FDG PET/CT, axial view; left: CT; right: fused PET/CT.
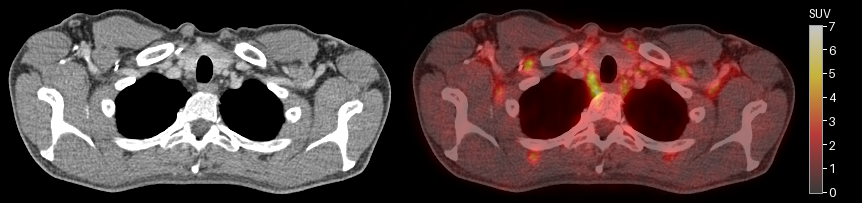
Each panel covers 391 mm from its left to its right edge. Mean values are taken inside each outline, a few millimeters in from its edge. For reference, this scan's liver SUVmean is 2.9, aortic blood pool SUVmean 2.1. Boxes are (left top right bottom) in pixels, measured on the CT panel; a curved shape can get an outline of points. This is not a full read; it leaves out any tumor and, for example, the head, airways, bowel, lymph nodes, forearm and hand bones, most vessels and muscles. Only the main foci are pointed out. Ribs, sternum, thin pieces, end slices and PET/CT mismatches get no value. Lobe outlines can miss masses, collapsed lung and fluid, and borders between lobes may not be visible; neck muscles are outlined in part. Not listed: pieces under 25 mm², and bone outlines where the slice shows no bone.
The slice passes through the thoracic inlet.
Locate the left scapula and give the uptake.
Outline 353,100 359,101 362,108 347,122 346,155 354,163 344,170 342,154 335,143 329,141 311,146 335,130 340,107; SUVmean 1.0.
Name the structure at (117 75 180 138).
Right upper lobe, SUVmean 0.8, well below the liver.
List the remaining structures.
Left ribs: (268 84 287 97) and (285 109 299 121) and outline 218,118 223,126 249,141 289,141 282,148 272,151 245,148 219,129 216,122
Right scapula: outline 46,87 55,89 62,97 64,120 88,139 74,133 62,134 54,145 52,159 41,153 52,143 52,109 38,96 38,91; SUVmean 1.1
Left clavicle: (235 42 266 66); SUVmean 1.5
Right thyroid lobe: (183 44 203 70)
Right ribs: (116 78 135 89) and (103 101 115 115) and outline 179,113 182,118 181,126 159,143 138,149 125,148 117,143 117,139 152,138 173,125
Left thyroid lobe: (204 44 230 73); SUVmean 1.6, below the liver
Right clavicle: (136 43 181 65); SUVmean 1.1
Vertebrae (parts of two levels): (183 92 216 120) and outline 185,124 196,141 202,141 215,125 219,136 225,136 236,145 235,151 210,140 199,148 187,140 163,148 163,142 174,133 181,132 and (193 162 198 171); SUVmean 2.2
Right deep back muscles: (159 144 193 168); SUVmean 1.2
Left deep back muscles: (203 145 235 169); SUVmean 1.0
Left upper lobe: (220 81 282 140); SUVmean 0.8, well below the liver
A focus of increased uptake lies in the lower neck or upper chest, near the midline, next to the spine, at (183 73 197 97); peak SUV 6.4 in this picture.